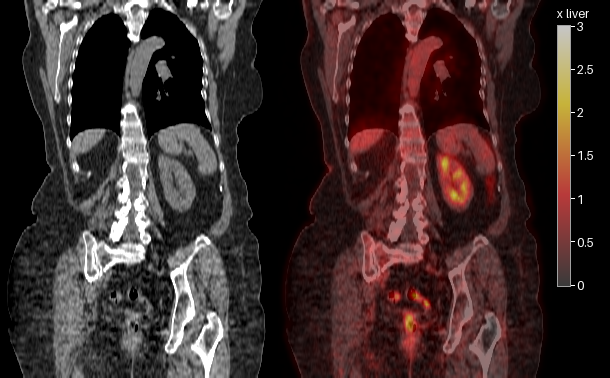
18F-FDG PET/CT, coronal view; left: CT; right: fused PET/CT.
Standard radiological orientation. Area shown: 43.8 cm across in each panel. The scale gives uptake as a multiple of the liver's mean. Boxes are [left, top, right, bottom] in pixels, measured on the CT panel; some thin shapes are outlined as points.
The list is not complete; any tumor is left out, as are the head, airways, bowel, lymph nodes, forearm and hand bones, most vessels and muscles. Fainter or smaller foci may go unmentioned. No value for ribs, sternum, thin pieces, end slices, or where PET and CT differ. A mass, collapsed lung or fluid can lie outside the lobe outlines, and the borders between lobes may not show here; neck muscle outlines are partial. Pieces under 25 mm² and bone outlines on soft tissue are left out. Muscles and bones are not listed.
The plane lies in the back part of the trunk.
Outlined structures:
- Left kidney: [158, 153, 195, 211]; mean uptake 1.2 times the liver's
- Liver: [73, 128, 103, 152]; mean uptake on this slice 1.0 times the whole liver's mean
- Left lower lobe: [143, 59, 209, 136]; mean uptake 0.3 times the liver's
- Right lower lobe: [70, 59, 124, 136]; mean uptake 0.3 times the liver's
- Left upper lobe: [141, 9, 203, 105]; mean uptake 0.3 times the liver's
- Right upper lobe: [78, 16, 129, 61]; mean uptake 0.3 times the liver's
- Spleen: [158, 125, 216, 174]; mean uptake 0.7 times the liver's
- Aorta: [130, 37, 163, 96]; mean uptake 0.8 times the liver's
- Pulmonary artery: [157, 62, 167, 77]
On PET there is increased uptake at [165, 162, 168, 165] and [174, 194, 178, 196], in or next to the left kidney (highest among them: peak uptake 2.3 times the liver's mean).